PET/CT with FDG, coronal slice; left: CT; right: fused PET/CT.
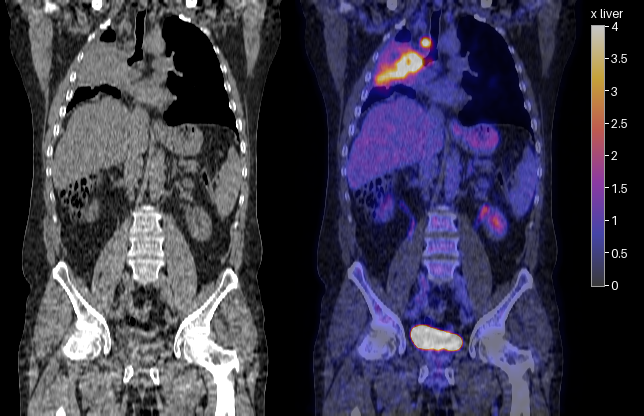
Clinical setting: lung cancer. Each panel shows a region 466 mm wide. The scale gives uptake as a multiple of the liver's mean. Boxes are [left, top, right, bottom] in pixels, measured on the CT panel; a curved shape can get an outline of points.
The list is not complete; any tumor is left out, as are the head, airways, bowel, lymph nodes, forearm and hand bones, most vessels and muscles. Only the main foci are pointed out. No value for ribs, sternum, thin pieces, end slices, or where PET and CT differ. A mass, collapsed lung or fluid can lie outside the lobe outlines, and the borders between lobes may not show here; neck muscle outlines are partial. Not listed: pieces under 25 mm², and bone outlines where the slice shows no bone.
The plane lies in the middle of the trunk.
[{"structure": "left adrenal gland", "location": "[171, 160, 179, 174]"}, {"structure": "urinary bladder", "location": "[117, 328, 163, 349]", "uptake": "peak over 4 x liver, where the scale ends"}, {"structure": "left kidney", "location": "[186, 206, 211, 240] and [182, 178, 193, 187]", "uptake": "mean uptake 1.2 times the liver's"}, {"structure": "right kidney", "location": "[84, 197, 99, 221]"}, {"structure": "liver", "location": "[53, 97, 147, 190]", "uptake": "mean uptake on this slice 1.0 times the whole liver's mean"}, {"structure": "left lower lobe", "location": "[164, 66, 236, 130]", "uptake": "mean uptake 0.2 times the liver's"}, {"structure": "right lower lobe", "location": "outline 95,84 112,84 112,87 117,88 119,91 119,96 113,96 112,93 97,93 96,96 81,99 80,102 75,102 72,108 67,108 68,103 73,99 75,91 80,91 81,88 94,88"}, {"structure": "right middle lobe", "location": "[87, 50, 104, 62] and [96, 78, 112, 83] and [77, 72, 81, 90]"}, {"structure": "left upper lobe", "location": "[162, 16, 217, 87]", "uptake": "mean uptake 0.2 times the liver's"}, {"structure": "right upper lobe", "location": "[100, 31, 114, 40]"}, {"structure": "pancreas", "location": "[186, 160, 197, 171]", "uptake": "mean uptake 0.6 times the liver's"}, {"structure": "spleen", "location": "[214, 147, 240, 215]", "uptake": "mean uptake 0.8 times the liver's"}, {"structure": "stomach", "location": "[158, 122, 202, 155]", "uptake": "mean uptake 1.1 times the liver's"}, {"structure": "left atrium", "location": "[131, 81, 165, 105]", "uptake": "mean uptake 0.8 times the liver's"}, {"structure": "aorta", "location": "[150, 150, 164, 199] and [144, 34, 165, 52]", "uptake": "mean uptake 0.8 times the liver's"}, {"structure": "left iliac artery", "location": "[166, 294, 174, 312]"}, {"structure": "left external iliac artery", "location": "[173, 316, 177, 321]"}, {"structure": "right iliac artery", "location": "[118, 294, 121, 299]"}, {"structure": "right external iliac artery", "location": "[110, 310, 113, 315]"}, {"structure": "left iliac vein", "location": "[158, 272, 170, 299]"}, {"structure": "left external iliac vein", "location": "[165, 310, 172, 324]"}, {"structure": "right iliac vein", "location": "[122, 272, 129, 293]"}, {"structure": "right external iliac vein", "location": "[114, 307, 122, 318]"}, {"structure": "inferior vena cava", "location": "[124, 106, 149, 190]", "uptake": "mean uptake 0.8 times the liver's"}, {"structure": "portal and splenic vein", "location": "[178, 160, 185, 165]"}, {"structure": "pulmonary artery", "location": "[153, 59, 172, 71] and [122, 72, 138, 80]", "uptake": "mean uptake 0.7 times the liver's"}, {"structure": "left gluteus medius", "location": "[227, 288, 253, 343]", "uptake": "mean uptake 0.3 times the liver's"}, {"structure": "right gluteus medius", "location": "[34, 282, 58, 346]", "uptake": "mean uptake 0.3 times the liver's"}, {"structure": "left gluteus minimus", "location": "[213, 297, 230, 346]", "uptake": "mean uptake 0.3 times the liver's"}, {"structure": "right gluteus minimus", "location": "[59, 288, 72, 331]", "uptake": "mean uptake 0.4 times the liver's"}, {"structure": "left iliopsoas", "location": "[163, 216, 220, 315] and [208, 378, 213, 387]", "uptake": "mean uptake 0.2 times the liver's"}, {"structure": "right iliopsoas", "location": "[70, 225, 127, 315] and [70, 366, 79, 377]", "uptake": "mean uptake 0.3 times the liver's"}, {"structure": "left ilium and acetabulum", "location": "outline 226,269 231,269 236,275 236,287 228,290 217,303 209,319 209,334 206,334 205,337 196,334 187,343 180,343 179,356 174,356 174,341 180,325 184,319 187,319 188,316 203,307 204,303 216,293", "uptake": "mean uptake 0.6 times the liver's"}, {"structure": "left pubic bone", "location": "[150, 366, 158, 384]"}, {"structure": "right ilium and acetabulum", "location": "outline 58,263 64,263 69,281 77,293 83,297 92,310 99,313 104,319 110,338 108,352 104,352 103,340 98,340 93,334 84,334 80,327 76,327 78,316 72,300 65,288 54,277 53,269 56,268", "uptake": "mean uptake 0.8 times the liver's"}, {"structure": "right pubic bone", "location": "[123, 366, 132, 384]"}, {"structure": "left clavicle", "location": "[187, 0, 195, 8]"}, {"structure": "right clavicle", "location": "[92, 0, 101, 8]"}, {"structure": "left femur", "location": "[184, 335, 238, 415]", "uptake": "mean uptake 0.4 times the liver's"}, {"structure": "right femur", "location": "[63, 328, 100, 359] and [56, 403, 65, 415]", "uptake": "mean uptake 0.5 times the liver's"}, {"structure": "right humerus", "location": "[45, 0, 55, 12]"}, {"structure": "vertebrae (parts of four levels)", "location": "[144, 206, 150, 209] and [130, 213, 160, 230] and [128, 238, 163, 255] and [128, 260, 162, 281]", "uptake": "mean uptake 1.0 times the liver's"}, {"structure": "right ribs", "location": "[100, 19, 109, 27] and [89, 34, 93, 40] and [78, 53, 82, 62] and [70, 72, 74, 80] and [66, 91, 71, 99] and [60, 106, 65, 115] and [54, 125, 58, 133] and [48, 147, 51, 155] and [46, 169, 50, 174] and [50, 194, 53, 199] and [54, 216, 55, 221]"}, {"structure": "left ribs", "location": "[180, 16, 190, 21] and [201, 28, 208, 33] and [214, 47, 217, 52] and [221, 66, 225, 71] and [224, 84, 230, 90] and [229, 103, 234, 112] and [236, 119, 241, 130] and [241, 144, 245, 152] and [243, 169, 246, 177] and [240, 197, 243, 202]"}]
Increased uptake in or close to the left kidney lies at [188, 206, 191, 212] and [198, 219, 202, 224]; highest among them: peak uptake 2.3 times the liver's mean.
An area of increased uptake lies in the chest, right of the midline, next to the right lower lobe and the right middle lobe, covering [78, 44, 138, 87]; peak over 4 x liver, where the scale ends. A focus of increased uptake lies in the chest, right of the midline, at [124, 38, 138, 49]; peak over 4 x liver, where the scale ends.